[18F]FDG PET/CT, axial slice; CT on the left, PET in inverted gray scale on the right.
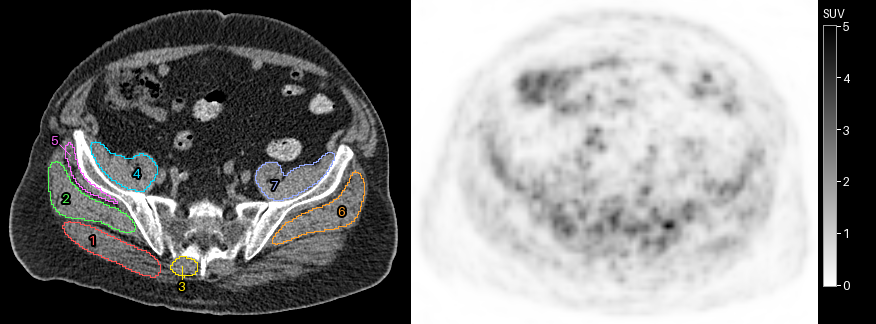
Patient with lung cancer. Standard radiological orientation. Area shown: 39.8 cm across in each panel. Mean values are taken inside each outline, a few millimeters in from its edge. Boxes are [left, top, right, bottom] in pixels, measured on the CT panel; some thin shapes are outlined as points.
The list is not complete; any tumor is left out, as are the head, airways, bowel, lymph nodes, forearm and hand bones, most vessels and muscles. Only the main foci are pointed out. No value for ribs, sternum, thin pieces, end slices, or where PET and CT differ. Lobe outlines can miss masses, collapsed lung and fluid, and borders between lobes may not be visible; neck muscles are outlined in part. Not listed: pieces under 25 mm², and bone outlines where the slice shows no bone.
Pelvis.
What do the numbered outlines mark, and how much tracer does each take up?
1: right gluteus maximus, SUVmean about 0.8
2: right gluteus medius, SUVmean about 0.8
3: right deep back muscles, SUVmean about 0.7
4: right iliopsoas, SUVmean about 1.0
5: right gluteus minimus, SUVmean about 0.7
6: left gluteus medius, SUVmean about 1.0
7: left iliopsoas, SUVmean about 0.9
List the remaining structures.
Left iliac artery: [230, 150, 242, 158] and [224, 163, 232, 172]
Right iliac artery: [156, 170, 164, 183]
Left iliac vein: [241, 172, 251, 183]
Right iliac vein: [170, 168, 178, 180]
Left deep back muscles: [212, 261, 231, 278]; SUVmean about 0.6
Left gluteus maximus: [244, 236, 341, 284]; SUVmean about 0.8
Left gluteus minimus: [296, 198, 324, 211]
Left ilium: outline 339,145 349,147 352,157 337,186 324,197 292,207 263,246 252,257 245,258 247,242 264,214 264,205 292,198 317,184 332,166; SUVmean about 2.0
Right ilium: outline 76,130 83,132 95,163 111,181 146,196 155,226 160,230 160,251 156,252 148,244 123,201 102,191 85,177 79,167 73,135; SUVmean about 2.0
Sacrum: [148, 196, 264, 275]; SUVmean about 1.9